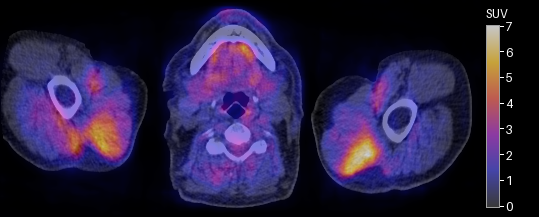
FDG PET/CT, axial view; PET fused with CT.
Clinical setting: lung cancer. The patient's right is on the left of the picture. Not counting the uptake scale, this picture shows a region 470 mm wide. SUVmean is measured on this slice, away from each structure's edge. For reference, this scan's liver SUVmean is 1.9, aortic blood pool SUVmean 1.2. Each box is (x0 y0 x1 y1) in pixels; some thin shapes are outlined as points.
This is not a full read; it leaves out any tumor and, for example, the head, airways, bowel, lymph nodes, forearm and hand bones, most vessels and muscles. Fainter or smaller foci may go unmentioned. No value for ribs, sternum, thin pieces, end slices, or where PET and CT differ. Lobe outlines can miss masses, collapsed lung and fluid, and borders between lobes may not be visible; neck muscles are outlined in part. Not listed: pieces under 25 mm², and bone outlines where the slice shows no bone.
Level of the middle cervical spine.
Left humerus (382 98 416 142): SUVmean about 1.0. Right humerus (48 75 80 118): SUVmean about 1.4. Cervical vertebrae (parts of two levels), (224 123 249 144) and (206 129 212 135) and outline 210,139 221,143 233,157 243,156 253,143 261,140 266,143 266,148 261,153 252,151 241,161 233,161 223,151 210,153 206,147, SUVmean about 1.7.
A focus of increased uptake lies in the left arm or shoulder, at (336 121 382 177); peak over SUV 7, where the scale ends. An area of increased uptake lies in the right arm or shoulder, covering (47 101 126 159); peak SUV 6.0 in this picture. Increased uptake at the level of the middle of the neck, over 4 cm in front of the spine, near the midline covers (200 41 271 95) (peak SUV 5.5 in this picture). A focus of increased uptake lies in the right arm or shoulder, at (87 72 101 95); peak SUV 4.0 in this picture. A focus of increased uptake lies at the level of the middle of the neck, left of the midline, in front of the spine, at (243 107 252 122); peak SUV 3.6 in this picture. Focal uptake in the left arm or shoulder, at (373 81 384 110): peak SUV 3.4 in this picture.